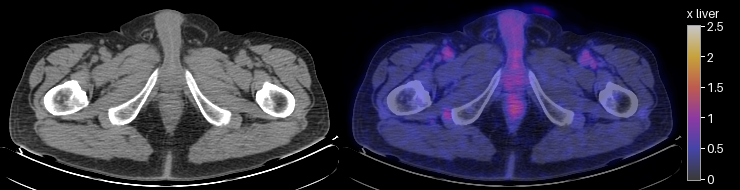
[18F]FDG PET/CT, axial view; left: CT; right: fused PET/CT.
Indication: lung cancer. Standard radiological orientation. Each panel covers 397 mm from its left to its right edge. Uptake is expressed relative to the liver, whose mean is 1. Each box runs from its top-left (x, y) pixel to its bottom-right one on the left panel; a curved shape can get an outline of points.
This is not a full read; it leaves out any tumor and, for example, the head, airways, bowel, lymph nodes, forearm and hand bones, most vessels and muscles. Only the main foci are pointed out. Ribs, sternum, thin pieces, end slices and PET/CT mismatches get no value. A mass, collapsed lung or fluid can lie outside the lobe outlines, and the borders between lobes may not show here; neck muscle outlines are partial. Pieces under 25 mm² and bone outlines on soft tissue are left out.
Pelvis.
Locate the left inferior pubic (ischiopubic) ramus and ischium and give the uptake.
Outline (185, 71) (191, 75) (205, 98) (229, 112) (226, 124) (218, 126) (206, 119) (187, 84); mean uptake 0.2 times the liver's.
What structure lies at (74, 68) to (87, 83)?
Right iliopsoas.
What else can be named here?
Right femur: (44, 80) to (87, 115); mean uptake 0.3 times the liver's
Left iliopsoas: (254, 70) to (267, 83)
Right gluteus maximus: (39, 121) to (149, 159); mean uptake 0.3 times the liver's
Left gluteus maximus: (191, 123) to (298, 163); mean uptake 0.3 times the liver's
Right inferior pubic (ischiopubic) ramus and ischium: outline (155, 70) (158, 72) (155, 82) (136, 115) (127, 123) (112, 123) (109, 110) (135, 97); mean uptake 0.2 times the liver's
Left femur: (256, 82) to (294, 117); mean uptake 0.3 times the liver's